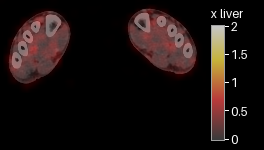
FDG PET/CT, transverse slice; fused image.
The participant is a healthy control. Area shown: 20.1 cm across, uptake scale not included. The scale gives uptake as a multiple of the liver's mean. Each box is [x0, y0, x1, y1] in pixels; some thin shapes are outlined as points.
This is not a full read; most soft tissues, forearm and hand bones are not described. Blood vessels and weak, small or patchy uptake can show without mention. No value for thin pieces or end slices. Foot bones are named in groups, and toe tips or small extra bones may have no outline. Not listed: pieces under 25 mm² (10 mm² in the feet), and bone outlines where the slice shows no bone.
Ankle or foot level.
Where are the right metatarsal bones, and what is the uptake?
Outline 50,14 60,20 56,31 48,37 42,25 33,34 20,66 15,68 12,56 23,33 35,21 43,24; mean uptake 0.1 times the liver's.
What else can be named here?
Left metatarsal bones: outline 159,16 164,17 168,24 174,25 184,40 190,44 192,50 190,57 187,58 175,45 166,28 157,24 156,19 and [134, 13, 150, 32]; mean uptake 0.1 times the liver's